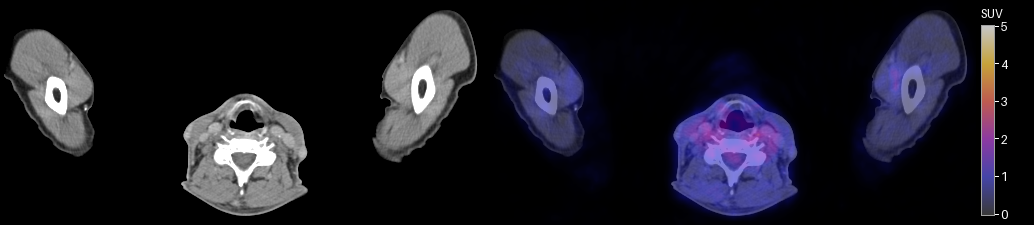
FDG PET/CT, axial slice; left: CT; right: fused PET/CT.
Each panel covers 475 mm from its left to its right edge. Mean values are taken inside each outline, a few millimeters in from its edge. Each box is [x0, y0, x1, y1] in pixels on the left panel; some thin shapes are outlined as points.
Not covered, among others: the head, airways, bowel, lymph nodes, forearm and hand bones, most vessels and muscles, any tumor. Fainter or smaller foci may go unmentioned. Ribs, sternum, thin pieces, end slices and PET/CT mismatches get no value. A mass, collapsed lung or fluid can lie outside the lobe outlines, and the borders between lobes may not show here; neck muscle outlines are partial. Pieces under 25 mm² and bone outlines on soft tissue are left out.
Middle of the neck.
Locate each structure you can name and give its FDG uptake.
[{"structure": "left humerus", "location": "[411, 64, 434, 113]", "uptake": "SUVmean 0.5"}, {"structure": "right humerus", "location": "[45, 76, 67, 114]", "uptake": "SUVmean 0.7"}, {"structure": "cervical vertebra", "location": "[215, 137, 274, 185]", "uptake": "SUVmean 1.3"}]